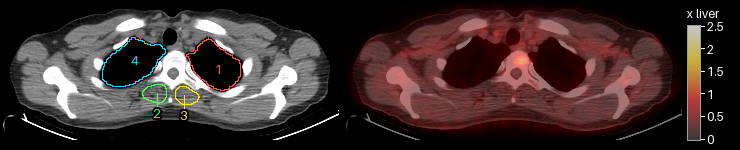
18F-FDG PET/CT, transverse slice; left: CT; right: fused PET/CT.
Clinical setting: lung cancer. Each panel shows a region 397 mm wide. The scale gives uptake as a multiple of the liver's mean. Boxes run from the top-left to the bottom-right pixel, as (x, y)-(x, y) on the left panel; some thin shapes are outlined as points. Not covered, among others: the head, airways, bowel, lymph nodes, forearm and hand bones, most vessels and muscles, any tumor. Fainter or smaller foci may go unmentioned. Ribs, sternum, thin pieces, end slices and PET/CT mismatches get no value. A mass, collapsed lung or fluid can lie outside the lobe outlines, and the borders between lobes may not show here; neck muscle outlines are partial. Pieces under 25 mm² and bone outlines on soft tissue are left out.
Chest.
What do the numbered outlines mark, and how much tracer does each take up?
1: left upper lobe, mean uptake 0.2 times the liver's
2: right deep back muscles, mean uptake 0.3 times the liver's
3: left deep back muscles, mean uptake 0.3 times the liver's
4: right upper lobe, mean uptake 0.2 times the liver's
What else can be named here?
Left thyroid lobe: (181, 29)-(188, 37)
Right thyroid lobe: (159, 23)-(169, 31)
Left clavicle: (198, 21)-(226, 35)
Right clavicle: (116, 19)-(141, 32)
Left scapula: (261, 65)-(297, 117); mean uptake 0.5 times the liver's
Right scapula: outline (51, 66) (58, 67) (67, 79) (74, 82) (77, 92) (101, 97) (106, 101) (71, 92) (66, 97) (67, 107) (74, 115) (70, 117) (57, 102) (59, 87) (47, 83) (43, 78) (43, 72); mean uptake 0.5 times the liver's
Vertebrae (parts of two levels): (165, 51)-(182, 58) and outline (180, 56) (184, 61) (184, 73) (196, 84) (197, 89) (184, 82) (173, 86) (161, 80) (149, 82) (152, 77) (162, 72) (167, 58)
Right ribs: (114, 39)-(126, 49) and (95, 59)-(102, 69) and (156, 62)-(161, 71) and (93, 78)-(103, 87)
Left ribs: (216, 41)-(232, 53) and (242, 58)-(252, 75) and (186, 64)-(213, 91) and (217, 87)-(242, 96)